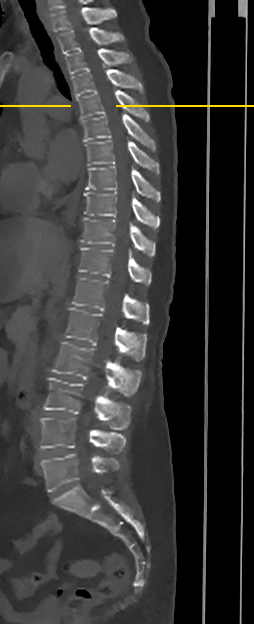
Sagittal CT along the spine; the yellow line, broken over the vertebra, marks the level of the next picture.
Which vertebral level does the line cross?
The line runs through the body of T5.
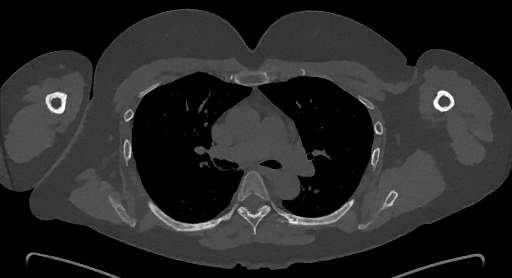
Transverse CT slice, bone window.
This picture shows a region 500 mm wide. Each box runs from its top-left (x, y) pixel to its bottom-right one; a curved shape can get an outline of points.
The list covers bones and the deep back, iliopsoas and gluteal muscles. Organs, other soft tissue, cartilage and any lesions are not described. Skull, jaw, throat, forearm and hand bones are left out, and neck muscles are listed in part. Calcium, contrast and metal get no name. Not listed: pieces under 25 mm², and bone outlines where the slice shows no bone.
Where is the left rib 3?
At (358, 95) to (373, 108).
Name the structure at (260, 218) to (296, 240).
Left paraspinal muscles.
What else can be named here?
Left rib 6: outline (351, 200) (354, 200) (350, 208) (339, 219) (317, 225) (291, 224) (271, 202) (288, 214) (320, 218) (333, 214)
Right scapula: (109, 197) to (134, 225)
Sternum: (234, 71) to (269, 85)
Right rib 5: (123, 140) to (131, 165)
Right humerus: (44, 91) to (66, 113)
Left rib 4: (374, 121) to (382, 134)
T5: (237, 170) to (268, 200) and outline (268, 206) (270, 211) (257, 223) (254, 234) (254, 229) (249, 221) (244, 219) (237, 211) (242, 209) (248, 210) (251, 214) (256, 214) (258, 210) (265, 209)
Right paraspinal muscles: (217, 218) to (250, 240)
Left rib 5: (371, 147) to (379, 169)
Left scapula: (359, 191) to (397, 228)
Left humerus: (433, 89) to (455, 111)
Right rib 6: outline (147, 201) (172, 220) (186, 224) (214, 220) (236, 205) (228, 218) (214, 228) (180, 231) (163, 222)
Right rib 4: (124, 109) to (133, 120)
Right rib 3: (138, 83) to (159, 96)